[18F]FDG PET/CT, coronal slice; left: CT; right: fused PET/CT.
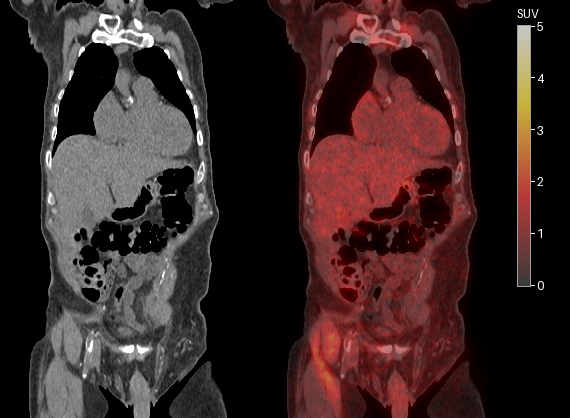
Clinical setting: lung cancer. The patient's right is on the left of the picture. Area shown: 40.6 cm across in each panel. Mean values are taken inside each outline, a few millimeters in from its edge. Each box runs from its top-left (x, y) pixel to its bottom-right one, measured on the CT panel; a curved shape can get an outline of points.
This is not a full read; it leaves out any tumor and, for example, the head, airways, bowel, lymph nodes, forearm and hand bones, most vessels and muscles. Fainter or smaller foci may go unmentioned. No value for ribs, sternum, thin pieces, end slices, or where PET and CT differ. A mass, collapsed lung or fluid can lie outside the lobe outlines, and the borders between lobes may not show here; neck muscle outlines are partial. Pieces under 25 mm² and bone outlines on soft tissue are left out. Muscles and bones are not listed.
The plane lies in the front part of the trunk.
Gallbladder, (82, 206) to (94, 228), SUVmean 1.7. Liver (52, 135) to (180, 237): SUVmean 1.4. The right lower lobe is at outline (70, 129) (80, 129) (80, 130) (81, 131) (84, 131) (84, 132) (85, 133) (88, 133) (88, 134) (84, 134) (84, 133) (83, 132) (76, 132) (75, 133) (75, 134) (68, 134) (67, 135) (67, 136) (65, 136) (64, 137) (64, 138) (62, 138) (61, 139) (61, 140) (60, 140) (58, 142) (58, 143) (57, 143) (56, 144) (56, 145) (55, 146) (55, 149) (54, 149) (53, 150) (53, 153) (52, 153) (52, 152) (54, 149) (54, 141) (55, 141) (56, 140) (56, 133) (61, 133) (62, 132) (62, 131) (69, 131) (70, 130). Right middle lobe (56, 96) to (102, 134): SUVmean 0.2. Left upper lobe, outline (151, 47) (161, 49) (174, 67) (175, 74) (182, 84) (192, 107) (194, 130) (184, 112) (164, 96) (149, 76) (139, 72) (134, 65) (134, 54), SUVmean 0.3. The right upper lobe is at (62, 43) to (116, 98), SUVmean 0.3. Stomach (108, 180) to (158, 220): SUVmean 0.8. The myocardium is at outline (154, 103) (171, 105) (185, 116) (192, 133) (191, 143) (187, 151) (173, 155) (162, 149) (144, 134) (140, 125) (139, 114) (144, 107), SUVmean 1.3. Right atrium, (93, 92) to (123, 140), SUVmean 1.3. The left ventricle is at (153, 111) to (186, 151), SUVmean 1.2. Right ventricle outline (134, 90) (147, 90) (148, 92) (152, 90) (155, 94) (157, 102) (148, 104) (139, 111) (139, 125) (143, 134) (162, 150) (168, 152) (168, 155) (160, 155) (153, 151) (128, 147) (115, 140) (122, 126) (124, 112) (128, 109) (135, 109) (138, 106) (138, 99): SUVmean 1.1. Aorta, (114, 67) to (129, 100), SUVmean 0.8. The right external iliac or femoral artery is at (84, 328) to (93, 365). The right external iliac or femoral vein is at (92, 339) to (100, 361). The pulmonary artery is at (132, 75) to (152, 91), SUVmean 1.0.